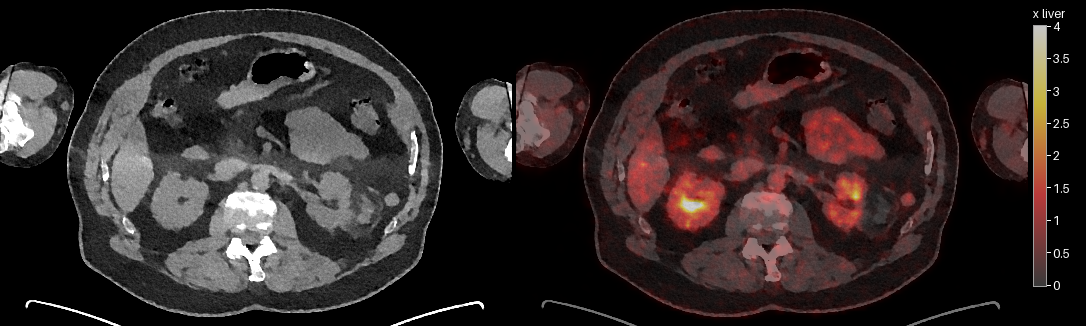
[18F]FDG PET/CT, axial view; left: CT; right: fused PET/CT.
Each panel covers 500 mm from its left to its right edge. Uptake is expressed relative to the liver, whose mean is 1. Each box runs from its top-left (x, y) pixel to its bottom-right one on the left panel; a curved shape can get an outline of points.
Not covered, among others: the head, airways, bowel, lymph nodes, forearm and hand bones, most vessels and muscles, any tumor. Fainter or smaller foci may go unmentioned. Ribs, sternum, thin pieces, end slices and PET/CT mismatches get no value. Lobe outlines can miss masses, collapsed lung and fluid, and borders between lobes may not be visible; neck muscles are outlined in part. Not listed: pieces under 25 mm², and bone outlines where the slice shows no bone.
The slice passes through the abdomen.
Anatomy and uptake:
Left kidney: (307, 171) to (355, 227) and (358, 194) to (372, 219); mean uptake 1.4 times the liver's
Right kidney: (150, 170) to (208, 227); mean uptake 1.8 times the liver's
Liver: (110, 121) to (151, 210); here 0.9 times the whole liver's mean
Pancreas: (222, 121) to (251, 155); mean uptake 0.5 times the liver's
Stomach: (219, 48) to (314, 106); mean uptake 0.3 times the liver's
Aorta: (250, 170) to (269, 189); mean uptake 0.9 times the liver's
Inferior vena cava: (215, 157) to (244, 175); mean uptake 0.8 times the liver's
Left deep back muscles: (263, 248) to (333, 290); mean uptake 0.2 times the liver's
Right deep back muscles: (172, 251) to (247, 288); mean uptake 0.3 times the liver's
Left psoas: (277, 203) to (294, 236); mean uptake 0.1 times the liver's
Right psoas: (211, 208) to (223, 239); mean uptake 0.2 times the liver's
Right humerus: (3, 104) to (33, 144); mean uptake 0.2 times the liver's
Vertebrae (parts of two levels): (227, 193) to (275, 230) and (262, 236) to (277, 253) and (226, 237) to (240, 258) and (233, 245) to (271, 281); mean uptake 0.6 times the liver's
Right ribs: (101, 162) to (108, 181) and (123, 218) to (133, 233)
Left ribs: (409, 148) to (417, 173) and (385, 218) to (396, 233)
Increased uptake in or close to the left kidney lies at (332, 184) to (343, 199); peak uptake 3.6 times the liver's mean. Increased uptake in or close to the right kidney lies at (161, 194) to (191, 215); peak above 4 times the liver's mean, the top of the scale.